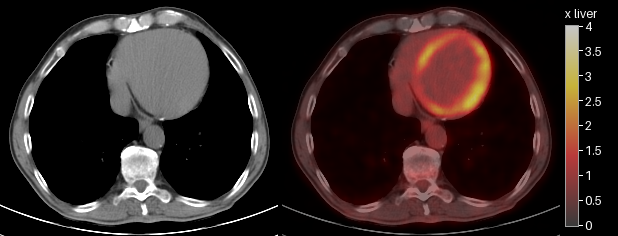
FDG PET/CT, transverse slice; left: CT; right: fused PET/CT.
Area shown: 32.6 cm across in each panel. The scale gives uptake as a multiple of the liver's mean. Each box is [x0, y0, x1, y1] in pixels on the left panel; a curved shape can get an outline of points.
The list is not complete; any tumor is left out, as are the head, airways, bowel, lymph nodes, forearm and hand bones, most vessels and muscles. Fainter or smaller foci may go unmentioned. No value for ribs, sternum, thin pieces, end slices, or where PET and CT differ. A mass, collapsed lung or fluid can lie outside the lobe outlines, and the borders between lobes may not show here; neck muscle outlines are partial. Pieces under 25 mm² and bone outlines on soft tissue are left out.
Thoracic level.
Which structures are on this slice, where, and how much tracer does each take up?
Left lower lobe, [160, 98, 251, 198], mean uptake 0.2 times the liver's. The right lower lobe is at [29, 89, 137, 203], mean uptake 0.2 times the liver's. Right middle lobe, [29, 34, 114, 118], mean uptake 0.2 times the liver's. Left upper lobe [195, 35, 246, 110]: mean uptake 0.2 times the liver's. Myocardium outline 185,38 194,39 204,49 209,64 208,83 203,95 192,108 178,115 164,115 153,110 139,97 134,81 161,48: mean uptake 1.4 times the liver's. The right atrium is at [106, 64, 130, 110], mean uptake 0.8 times the liver's. The left ventricle is at [142, 46, 202, 106], mean uptake 1.0 times the liver's. Right ventricle, [114, 29, 190, 82], mean uptake 1.3 times the liver's. The aorta is at [143, 125, 164, 147], mean uptake 0.8 times the liver's. Inferior vena cava at [111, 99, 130, 115]. Left deep back muscles [148, 199, 187, 215]: mean uptake 0.4 times the liver's. Right deep back muscles, [99, 200, 139, 216], mean uptake 0.4 times the liver's. Sternum at [124, 19, 145, 31]. The vertebrae (parts of three levels) are at [122, 147, 154, 156] and [113, 161, 170, 204] and [141, 204, 146, 213], mean uptake 0.8 times the liver's. Right ribs at [41, 58, 57, 76] and [25, 96, 32, 116] and [24, 134, 31, 153] and [35, 170, 47, 190] and [76, 202, 99, 211]. Left ribs at [224, 50, 241, 73] and [248, 95, 257, 117] and [251, 133, 257, 153] and [229, 171, 247, 196] and [177, 197, 205, 206].